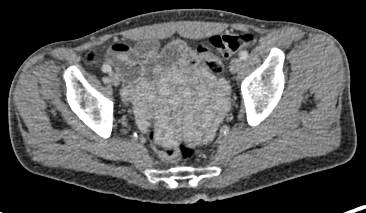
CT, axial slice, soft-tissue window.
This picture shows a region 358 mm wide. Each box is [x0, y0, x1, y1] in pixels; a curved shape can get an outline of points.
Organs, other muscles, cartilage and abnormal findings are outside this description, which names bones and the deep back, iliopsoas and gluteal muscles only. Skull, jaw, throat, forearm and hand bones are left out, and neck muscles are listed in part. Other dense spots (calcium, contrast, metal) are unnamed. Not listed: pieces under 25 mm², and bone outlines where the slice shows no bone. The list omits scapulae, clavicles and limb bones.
Pelvis.
The left hip bone is at [241, 47, 283, 125]. Right hip bone at [65, 66, 111, 137]. The sacrum is at [145, 167, 220, 188]. Left gluteus maximus at outline 333,118 338,138 327,151 280,161 241,180 227,181 222,177 240,156 282,136. Right gluteus maximus: outline 31,136 102,164 129,165 146,178 146,183 133,184 115,175 43,163 31,154 28,146. Left gluteus medius: [274, 44, 339, 132]. Right gluteus medius: [16, 71, 70, 143]. Left gluteus minimus at [274, 48, 306, 118]. Right gluteus minimus: outline 45,67 55,70 56,87 62,100 89,128 90,134 83,134 66,124 46,101 40,87 40,75. The left iliopsoas is at outline 274,30 292,38 283,46 271,47 258,66 240,75 240,64 260,39. The right iliopsoas is at outline 69,53 73,53 91,75 109,81 109,94 100,94 75,66 62,60.